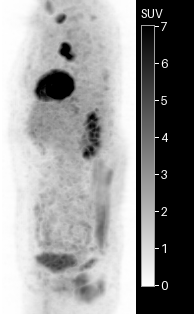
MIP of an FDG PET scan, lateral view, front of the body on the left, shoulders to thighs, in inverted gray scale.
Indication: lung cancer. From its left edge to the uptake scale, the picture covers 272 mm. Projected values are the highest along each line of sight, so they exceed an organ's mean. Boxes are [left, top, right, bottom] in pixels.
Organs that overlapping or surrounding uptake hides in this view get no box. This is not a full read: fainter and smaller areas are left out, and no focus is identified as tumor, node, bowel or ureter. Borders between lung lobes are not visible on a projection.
[{"structure": "heart", "location": "[29, 61, 78, 110]", "uptake": "peak above SUV 7, the top of the scale"}, {"structure": "liver", "location": "[22, 84, 106, 167]", "uptake": "projected value about SUV 2.6"}, {"structure": "urinary bladder", "location": "[35, 251, 78, 273]", "uptake": "peak SUV 5.5 in this picture"}, {"structure": "kidney region", "location": "[75, 107, 105, 164]", "uptake": "peak above SUV 7, the top of the scale"}]
There is a focus of increased uptake at the level of the chest (peak above SUV 7, the top of the scale), at [57, 41, 77, 62]. A focus of increased uptake lies at the level of the chest, at [55, 13, 66, 24]; peak SUV 6.0 in this picture. There is a focus of increased uptake at the level of the pelvis (peak SUV 4.7 in this picture), at [79, 286, 88, 294]. Focal uptake at the level of the lower neck or upper chest, at [47, 2, 50, 10]: peak SUV 3.6 in this picture.